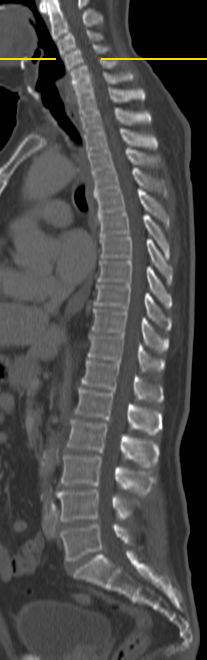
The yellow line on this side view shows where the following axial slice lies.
The slice is at C4.
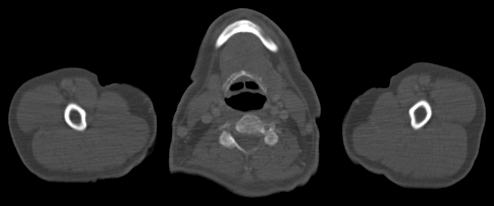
Axial CT, bone window.
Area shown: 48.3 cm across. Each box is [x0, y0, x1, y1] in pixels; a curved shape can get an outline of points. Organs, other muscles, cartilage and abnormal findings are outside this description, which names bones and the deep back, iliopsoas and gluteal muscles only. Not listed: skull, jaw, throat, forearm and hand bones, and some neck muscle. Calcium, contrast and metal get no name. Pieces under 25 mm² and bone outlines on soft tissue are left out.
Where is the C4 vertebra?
At [235, 113, 279, 145] and [221, 123, 229, 128].
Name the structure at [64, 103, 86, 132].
Right humerus.
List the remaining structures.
Left humerus: [408, 100, 431, 130]
Left deep back muscles (part): [255, 155, 271, 169]
Part of C5: [220, 130, 246, 152]